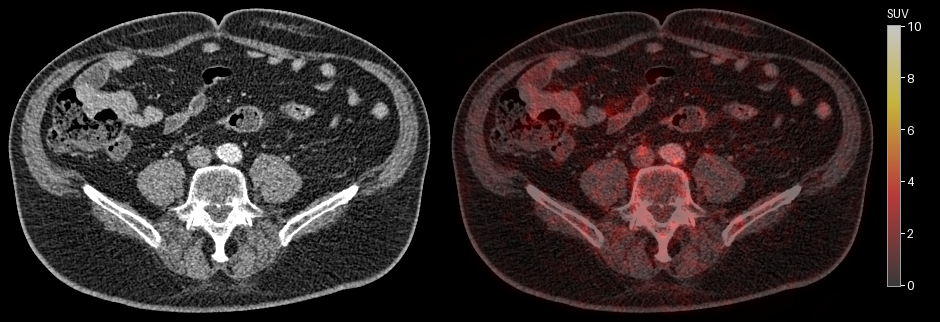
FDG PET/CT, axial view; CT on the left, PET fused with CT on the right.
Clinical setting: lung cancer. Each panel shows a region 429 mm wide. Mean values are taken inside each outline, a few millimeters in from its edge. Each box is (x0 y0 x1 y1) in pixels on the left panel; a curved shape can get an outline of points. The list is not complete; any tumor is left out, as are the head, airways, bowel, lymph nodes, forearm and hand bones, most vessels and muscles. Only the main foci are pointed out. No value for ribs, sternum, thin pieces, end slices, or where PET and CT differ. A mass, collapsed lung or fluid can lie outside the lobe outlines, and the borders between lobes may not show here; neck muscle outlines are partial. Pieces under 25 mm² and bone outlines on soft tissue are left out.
Level of the iliac crests.
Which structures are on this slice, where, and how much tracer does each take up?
Aorta: (220 143 240 161). The inferior vena cava is at (187 145 211 165), SUVmean 2.3. Left deep back muscles (229 228 275 276): SUVmean 0.9. Right deep back muscles, (164 227 212 276), SUVmean 1.1. Left gluteus medius at (303 211 345 235). The right gluteus medius is at (89 205 139 241), SUVmean 0.9. The left psoas is at (250 156 297 201), SUVmean 0.9. Right psoas, (140 160 183 202), SUVmean 1.1. Left ilium outline 356,184 358,191 352,198 305,224 284,246 280,244 280,230 294,216: SUVmean 1.4. The right ilium is at outline 84,184 118,207 144,219 160,236 158,246 151,246 137,230 88,197 82,187, SUVmean 1.3. Vertebra (174 165 261 261): SUVmean 1.8.